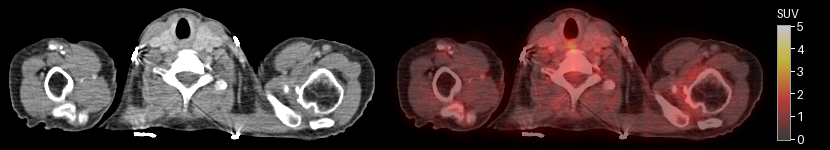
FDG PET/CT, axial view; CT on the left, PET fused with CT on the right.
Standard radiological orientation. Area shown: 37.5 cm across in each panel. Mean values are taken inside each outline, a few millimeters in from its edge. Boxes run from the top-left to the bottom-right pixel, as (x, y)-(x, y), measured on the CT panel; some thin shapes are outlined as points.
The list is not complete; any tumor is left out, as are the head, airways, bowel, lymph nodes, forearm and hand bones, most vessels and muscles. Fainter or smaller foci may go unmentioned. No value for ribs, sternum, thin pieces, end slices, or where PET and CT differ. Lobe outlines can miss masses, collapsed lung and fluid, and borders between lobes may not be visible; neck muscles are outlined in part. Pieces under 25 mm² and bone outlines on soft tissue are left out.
The slice passes through the lower neck.
Anatomy and uptake:
Left thyroid lobe: (193, 27)-(210, 50); SUVmean about 1.2
Right thyroid lobe: (160, 30)-(174, 49)
Left deep back muscles (part): (194, 90)-(216, 113); SUVmean about 0.9
Right deep back muscles (part): (155, 87)-(179, 110); SUVmean about 1.0
Left clavicle: (268, 95)-(300, 125); SUVmean about 1.1
Right clavicle: (79, 113)-(86, 121)
Left humerus: (297, 68)-(342, 114); SUVmean about 0.7
Right humerus: (45, 67)-(73, 107); SUVmean about 0.6
Left scapula: (310, 110)-(332, 128)
Right scapula: (53, 104)-(74, 119)
Vertebrae (parts of three levels): (180, 50)-(193, 55) and outline (184, 54) (193, 54) (201, 64) (213, 69) (213, 79) (198, 86) (186, 103) (181, 91) (154, 70) (163, 63) (173, 63) and (215, 80)-(225, 89)